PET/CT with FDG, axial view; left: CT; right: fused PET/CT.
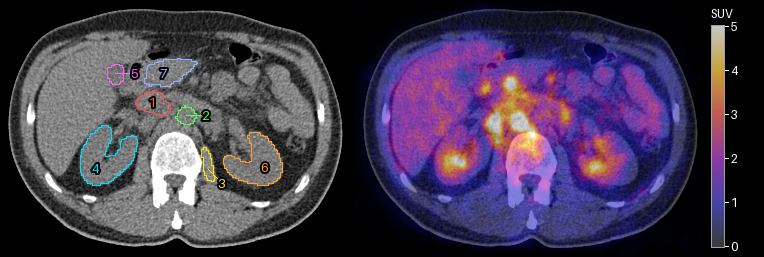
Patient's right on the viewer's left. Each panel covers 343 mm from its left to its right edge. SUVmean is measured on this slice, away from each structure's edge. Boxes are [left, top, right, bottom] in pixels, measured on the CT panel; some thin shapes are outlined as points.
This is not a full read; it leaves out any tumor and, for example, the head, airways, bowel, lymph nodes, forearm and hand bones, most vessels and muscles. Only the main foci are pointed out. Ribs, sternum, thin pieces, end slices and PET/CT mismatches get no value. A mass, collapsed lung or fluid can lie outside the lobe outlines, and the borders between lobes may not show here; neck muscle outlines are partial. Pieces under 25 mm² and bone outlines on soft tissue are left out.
Abdomen.
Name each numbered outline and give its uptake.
1: inferior vena cava
2: aorta, SUVmean about 2.4, above the liver
3: left psoas
4: right kidney, SUVmean about 2.7, above the liver
5: gallbladder, SUVmean about 1.3, below the liver
6: left kidney, SUVmean about 2.3, above the liver
7: pancreas, SUVmean about 1.5 away from the focus, below the liver
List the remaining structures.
Liver: [37, 38, 150, 175]; SUVmean about 2.0
Left deep back muscles: [184, 195, 251, 235]; SUVmean about 0.7
Right deep back muscles: [98, 196, 170, 234]; SUVmean about 0.6
Right psoas: [135, 149, 148, 181]; SUVmean about 1.5
Vertebrae (parts of two levels): [152, 132, 200, 206] and [179, 190, 187, 202] and [161, 192, 166, 202] and [172, 213, 181, 228]; SUVmean about 2.2
Right ribs: [27, 104, 34, 121] and [46, 173, 60, 191] and [83, 195, 94, 201]
Left ribs: [318, 104, 323, 120] and [295, 175, 308, 191] and [254, 201, 268, 206]
Increased uptake in or close to the left kidney lies at [235, 162, 247, 171]; peak over SUV 5, where the scale ends. On PET there is increased uptake at [91, 155, 110, 167], in or next to the right kidney (peak over SUV 5, where the scale ends).
There is a focus of increased uptake at the edge of the pancreas (peak over SUV 5, where the scale ends), at [150, 77, 161, 91]. There is a focus of increased uptake in the inferior vena cava (peak SUV 4.2 in this picture), at [153, 102, 158, 106].
There is also increased uptake at [154, 110, 181, 143], [131, 110, 148, 145] and [208, 113, 212, 118] (highest among them: peak over SUV 5, where the scale ends).